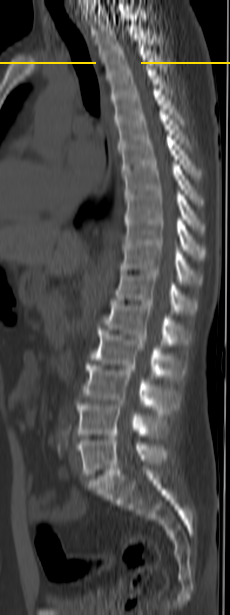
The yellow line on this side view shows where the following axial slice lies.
Level: T3.
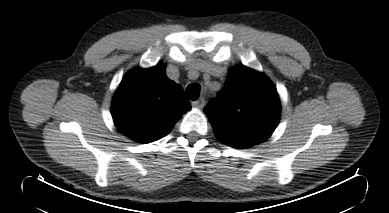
CT, axial slice, soft-tissue window.
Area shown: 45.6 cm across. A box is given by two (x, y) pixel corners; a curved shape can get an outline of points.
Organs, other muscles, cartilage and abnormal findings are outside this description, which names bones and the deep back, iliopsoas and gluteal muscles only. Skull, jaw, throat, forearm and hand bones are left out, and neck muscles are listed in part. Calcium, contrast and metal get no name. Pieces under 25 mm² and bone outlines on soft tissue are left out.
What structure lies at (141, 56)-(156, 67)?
Right 1st rib.
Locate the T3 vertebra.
At (180, 109)-(206, 133) and (186, 143)-(206, 165).
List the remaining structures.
Right 3rd rib: (103, 110)-(111, 129)
Right deep back muscles: (159, 148)-(187, 173)
Left deep back muscles: (197, 151)-(224, 173)
Right scapula: outline (68, 122) (79, 125) (89, 145) (105, 153) (122, 153) (134, 159) (144, 173) (132, 164) (112, 159) (108, 164) (106, 183) (99, 184) (96, 180) (99, 167) (96, 157) (76, 134) (61, 130) (61, 123)
Left 2nd rib: (276, 83)-(286, 101)
Left 3rd rib: (272, 120)-(286, 140)
Right 2nd rib: (110, 71)-(121, 90)
Sternum: (170, 31)-(228, 52)
Part of T4: (161, 143)-(176, 152) and (177, 137)-(186, 143) and (210, 149)-(220, 156) and (195, 139)-(206, 145)
Right clavicle: (170, 46)-(184, 61)
Left clavicle: (214, 45)-(230, 61)
Right 4th rib: outline (169, 135) (172, 135) (172, 137) (156, 150) (130, 152) (125, 149) (126, 147) (147, 145)
Left 4th rib: (222, 148)-(256, 157)
Left scapula: outline (317, 124) (330, 126) (331, 130) (327, 134) (316, 136) (307, 148) (293, 158) (290, 164) (291, 178) (287, 182) (280, 182) (279, 175) (272, 166) (264, 167) (249, 177) (253, 167) (261, 161) (277, 155) (283, 157) (302, 147)
Left 1st rib: (241, 53)-(261, 70)